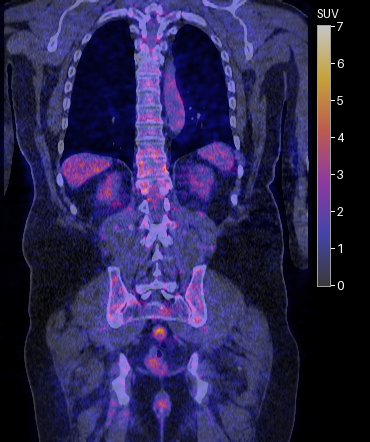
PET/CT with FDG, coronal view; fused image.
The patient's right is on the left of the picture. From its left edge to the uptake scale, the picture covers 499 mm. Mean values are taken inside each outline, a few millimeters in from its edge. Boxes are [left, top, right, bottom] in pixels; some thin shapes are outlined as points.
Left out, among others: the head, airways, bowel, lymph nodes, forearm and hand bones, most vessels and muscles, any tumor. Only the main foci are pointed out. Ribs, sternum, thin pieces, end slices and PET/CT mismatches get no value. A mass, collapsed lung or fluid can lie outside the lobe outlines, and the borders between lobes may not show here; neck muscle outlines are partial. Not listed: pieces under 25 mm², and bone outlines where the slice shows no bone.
The plane lies in the back part of the trunk.
The left kidney is at [188, 167, 213, 196]. Right kidney: [96, 174, 120, 203]. Liver, [62, 154, 111, 186], SUVmean about 2.8. The left lower lobe is at [171, 51, 233, 160], SUVmean about 0.8. Right lower lobe [61, 67, 134, 169]: SUVmean about 0.6. The left upper lobe is at [172, 26, 221, 72], SUVmean about 0.5. Right upper lobe, [74, 21, 133, 89], SUVmean about 0.5. Spleen, [197, 142, 234, 169], SUVmean about 2.3. Aorta, [163, 60, 184, 136], SUVmean about 1.9. Left deep back muscles [163, 225, 204, 278] and [160, 0, 180, 10]: SUVmean about 1.0. Right deep back muscles [115, 232, 151, 286] and [127, 0, 145, 8]: SUVmean about 1.0. Left gluteus maximus, [239, 315, 269, 385] and [224, 397, 250, 441], SUVmean about 0.7. Right gluteus maximus [48, 311, 82, 374] and [77, 410, 95, 435] and [90, 369, 97, 381]: SUVmean about 0.5. Left gluteus medius, [204, 270, 241, 340], SUVmean about 0.8. The right gluteus medius is at [73, 270, 107, 330], SUVmean about 0.8. Left ilium [185, 264, 206, 327]: SUVmean about 2.3. The left hip bone is at outline 194,352 196,352 196,375 207,384 199,404 195,400 197,380 188,370 188,361. The right ilium is at [107, 266, 128, 327], SUVmean about 2.1. The right hip bone is at [112, 352, 129, 405], SUVmean about 1.5. Sacrum [120, 290, 190, 323] and [140, 290, 150, 299]: SUVmean about 1.8. Left scapula outline 202,0 206,0 218,7 229,6 233,0 245,0 242,5 237,7 235,14 244,24 246,40 251,43 252,53 249,59 244,53 244,28 242,24 232,16 229,10 224,10 223,8 212,10 210,6 204,6: SUVmean about 1.2. Right scapula outline 75,0 96,1 82,1 73,8 68,9 68,12 62,17 56,37 55,50 49,51 49,39 56,33 60,17 66,10 66,7 72,6: SUVmean about 1.2. The vertebrae (parts of 17 levels) are at [145, 4, 161, 14] and [129, 7, 149, 23] and [157, 11, 179, 25] and [140, 24, 145, 36] and [157, 24, 164, 38] and [138, 45, 160, 59] and [136, 60, 159, 76] and [136, 77, 158, 91] and [136, 92, 160, 108] and [136, 109, 162, 123] and [136, 125, 164, 139] and [136, 142, 165, 158] and [136, 159, 168, 177] and [136, 176, 170, 194] and [164, 199, 168, 209] and [139, 200, 147, 213] and [140, 215, 147, 227] and [145, 215, 174, 244] and [129, 225, 133, 227] and [168, 236, 171, 244] and [141, 238, 144, 244] and [152, 245, 162, 259] and [153, 262, 160, 274] and [138, 279, 174, 291], SUVmean about 2.1. The right ribs are at [98, 9, 127, 21] and [130, 24, 138, 33] and [82, 34, 90, 44] and [134, 39, 139, 50] and [74, 51, 79, 61] and [133, 54, 137, 63] and [68, 67, 74, 78] and [65, 82, 71, 93] and [63, 99, 69, 109] and [62, 118, 67, 128] and [58, 140, 62, 153] and [57, 174, 62, 184] and [70, 204, 75, 213]. Left ribs at [182, 13, 205, 25] and [166, 26, 175, 33] and [211, 36, 220, 46] and [161, 41, 166, 50] and [221, 51, 228, 61] and [161, 58, 162, 63] and [225, 66, 231, 76] and [228, 82, 234, 93] and [229, 97, 234, 109] and [230, 116, 234, 126] and [235, 137, 238, 149] and [238, 167, 242, 177] and [232, 195, 236, 203].
There is also increased uptake at [155, 328, 162, 334] (peak SUV 5.7 in this picture), outside the named organs.